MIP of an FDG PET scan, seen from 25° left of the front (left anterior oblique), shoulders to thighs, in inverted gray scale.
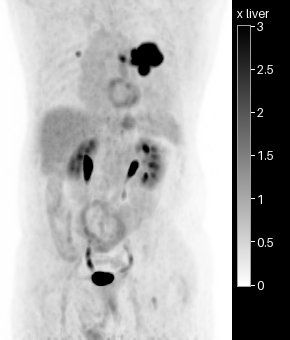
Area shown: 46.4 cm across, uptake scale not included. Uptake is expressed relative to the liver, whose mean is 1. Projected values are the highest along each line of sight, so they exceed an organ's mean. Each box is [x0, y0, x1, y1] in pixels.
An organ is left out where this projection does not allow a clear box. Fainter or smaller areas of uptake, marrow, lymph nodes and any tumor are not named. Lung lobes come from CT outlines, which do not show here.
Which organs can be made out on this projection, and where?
The liver is at [38, 107, 118, 175], around 1.1 on the scale as projected. The spleen is at [131, 107, 182, 150], around 0.8 on the scale as projected. Right kidney, [63, 129, 103, 180], peak above the display maximum of 3 x liver. Left kidney [127, 134, 167, 190]: peak above the display maximum of 3 x liver. The bladder is at [88, 269, 116, 288], peak above the display maximum of 3 x liver.
Increased uptake in the left lung field, in or next to the lower lobe of the left lung covers [129, 43, 164, 77] (peak above the display maximum of 3 x liver). A focus of increased uptake lies over the pulmonary artery, at [117, 54, 126, 63]; peak above the display maximum of 3 x liver.
Further increased uptake at [86, 259, 93, 268] and [85, 249, 91, 258] (brightest of these: peak above the display maximum of 3 x liver) lies outside the named organs, though on this projection it may overlap them.